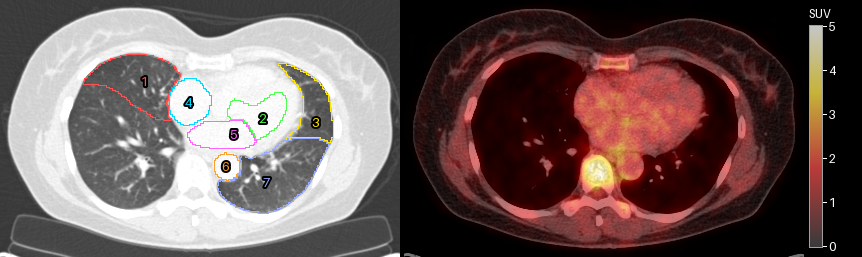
[18F]FDG PET/CT, axial slice (lung window); left: CT; right: fused PET/CT.
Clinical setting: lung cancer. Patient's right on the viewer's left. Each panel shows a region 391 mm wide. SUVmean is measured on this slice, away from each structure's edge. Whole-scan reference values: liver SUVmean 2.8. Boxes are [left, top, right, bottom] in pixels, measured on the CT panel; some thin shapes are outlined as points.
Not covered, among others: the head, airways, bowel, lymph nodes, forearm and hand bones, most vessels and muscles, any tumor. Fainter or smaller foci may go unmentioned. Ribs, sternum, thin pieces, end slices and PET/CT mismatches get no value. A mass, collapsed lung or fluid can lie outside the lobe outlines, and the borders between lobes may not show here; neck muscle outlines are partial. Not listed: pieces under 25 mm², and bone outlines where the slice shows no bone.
The slice passes through the chest.
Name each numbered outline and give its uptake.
1: middle lobe of the right lung, mean SUV 0.4, well below the liver
2: left ventricle, mean SUV 1.9, below the liver
3: upper lobe of the left lung, mean SUV 0.4, well below the liver
4: right atrium, mean SUV 1.9, below the liver
5: left atrium, mean SUV 1.9, below the liver
6: aorta, mean SUV 1.9, below the liver
7: lower lobe of the left lung, mean SUV 0.6, well below the liver
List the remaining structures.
Lower lobe of the right lung: [67, 85, 182, 208]; mean SUV 0.5, well below the liver
Heart muscle: outline 274,80 290,81 296,86 300,113 294,127 282,139 261,148 257,141 274,131 286,114 286,95 274,91 256,104 234,97 238,92; mean SUV 1.4, below the liver
Right ventricle: [201, 65, 276, 97]; mean SUV 1.5, below the liver
Left paraspinal muscles: [200, 211, 242, 234]; mean SUV 1.0
Right paraspinal muscles: [147, 208, 191, 236]; mean SUV 1.0
Sternum: [191, 55, 225, 69]
Vertebrae (parts of two levels): [178, 155, 208, 193] and [161, 195, 225, 217] and [192, 215, 197, 224]; mean SUV 3.8
Right ribs: [78, 60, 97, 77] and [61, 98, 71, 120] and [66, 143, 74, 174] and outline 95,200 124,211 151,212 138,214 137,216 115,216 101,208 and [157, 202, 164, 209]
Left ribs: [318, 77, 334, 96] and [334, 117, 340, 137] and [312, 158, 325, 187] and outline 223,205 230,207 238,214 273,214 286,210 271,221 261,222 234,216